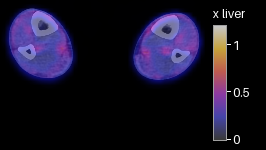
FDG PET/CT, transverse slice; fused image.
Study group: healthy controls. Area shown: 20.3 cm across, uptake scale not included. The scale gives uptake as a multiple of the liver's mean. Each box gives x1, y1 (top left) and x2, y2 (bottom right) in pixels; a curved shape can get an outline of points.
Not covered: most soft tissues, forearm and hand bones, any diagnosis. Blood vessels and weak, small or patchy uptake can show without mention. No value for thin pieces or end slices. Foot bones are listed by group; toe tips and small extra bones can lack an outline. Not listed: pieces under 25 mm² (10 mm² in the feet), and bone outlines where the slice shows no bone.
The slice passes through the lower legs.
Outlined structures:
- Left fibula: x1=171 y1=48 x2=189 y2=62
- Right fibula: x1=18 y1=44 x2=35 y2=59
- Left tibia: x1=152 y1=15 x2=179 y2=39; mean uptake 0.1 times the liver's
- Right tibia: x1=31 y1=11 x2=57 y2=36; mean uptake 0.1 times the liver's